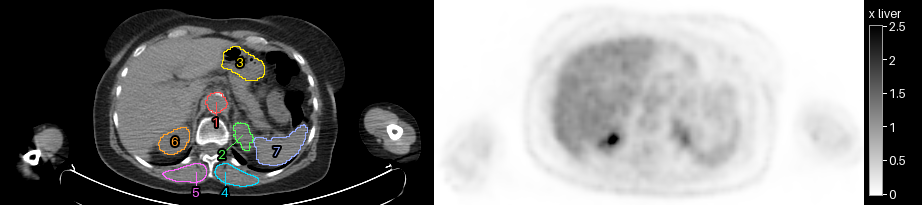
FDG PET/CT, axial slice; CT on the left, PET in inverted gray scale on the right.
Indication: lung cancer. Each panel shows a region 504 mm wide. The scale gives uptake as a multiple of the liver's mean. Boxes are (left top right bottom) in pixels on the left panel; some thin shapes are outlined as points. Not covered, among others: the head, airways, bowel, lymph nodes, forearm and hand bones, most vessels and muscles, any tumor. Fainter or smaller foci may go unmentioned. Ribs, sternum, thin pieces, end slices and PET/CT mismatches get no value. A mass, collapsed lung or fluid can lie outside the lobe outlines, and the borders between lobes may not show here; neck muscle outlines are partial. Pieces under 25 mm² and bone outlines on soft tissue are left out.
Abdomen.
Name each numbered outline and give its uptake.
1: aorta, mean uptake 0.9 times the liver's
2: left kidney, mean uptake 1.0 times the liver's
3: stomach, mean uptake 0.4 times the liver's
4: left deep back muscles, mean uptake 0.3 times the liver's
5: right deep back muscles, mean uptake 0.4 times the liver's
6: right kidney, mean uptake 1.9 times the liver's
7: spleen, mean uptake 0.7 times the liver's
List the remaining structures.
Left adrenal gland: (233 105 239 118)
Right adrenal gland: (189 102 197 121)
Liver: (118 37 235 158); mean uptake on this slice 1.0 times the whole liver's mean
Left lower lobe: (233 151 244 163)
Pancreas: outline 231,75 247,82 248,91 257,100 263,114 262,119 268,128 256,126 250,111 233,92; mean uptake 0.6 times the liver's
Inferior vena cava: (191 93 200 101)
Portal and splenic vein: (171 81 184 86)
Left humerus: (387 124 401 138)
Right humerus: (25 150 40 163)
Vertebrae (parts of two levels): (197 118 227 144) and (203 155 218 176); mean uptake 0.7 times the liver's
Right ribs: (134 46 144 56) and (122 68 126 76) and (117 87 119 95) and (113 113 117 125) and (135 156 149 166) and (181 158 190 163)
Left ribs: (294 54 303 63) and (309 76 313 85) and (313 98 317 108) and (309 127 314 141) and (231 158 239 165) and (267 169 282 176)
Increased uptake in or close to the right kidney lies at (173 134 183 144); peak over 2.5 x liver, where the scale ends.